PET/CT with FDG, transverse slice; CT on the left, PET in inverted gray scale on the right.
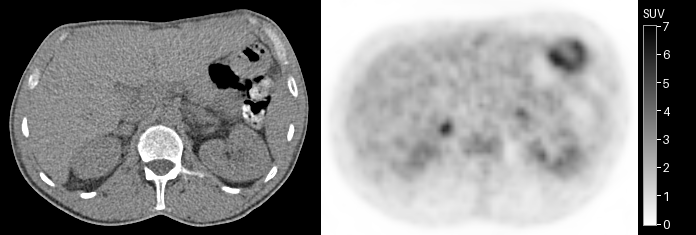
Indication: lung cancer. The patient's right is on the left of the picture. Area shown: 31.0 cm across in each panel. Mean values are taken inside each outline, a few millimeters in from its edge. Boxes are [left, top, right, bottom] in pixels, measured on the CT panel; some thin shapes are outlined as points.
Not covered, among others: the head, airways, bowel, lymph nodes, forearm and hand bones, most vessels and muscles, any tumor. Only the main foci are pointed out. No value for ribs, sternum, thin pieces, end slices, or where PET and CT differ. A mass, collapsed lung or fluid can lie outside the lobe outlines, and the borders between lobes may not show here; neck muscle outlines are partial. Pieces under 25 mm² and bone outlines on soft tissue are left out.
Abdominal level.
Structures:
Left adrenal: [196, 112, 209, 123]
Right adrenal: [116, 124, 132, 134]; no mean, as the focus overlaps it
Gallbladder: [116, 84, 123, 89]
Left kidney: [199, 127, 269, 180]; mean SUV 2.8, above the liver
Right kidney: [71, 136, 120, 178]; mean SUV 2.9, above the liver
Liver: [30, 29, 252, 182]; mean SUV 2.1
Pancreas: [185, 76, 217, 103]; mean SUV 2.4, similar to the liver
Spleen: [267, 118, 284, 154]; mean SUV 1.6, below the liver
Stomach with its contents: [225, 46, 268, 75]; mean SUV 4.4, well above the liver
Aorta: [159, 106, 181, 123]; mean SUV 2.0, similar to the liver
IVC: [122, 101, 151, 122]; mean SUV 1.6, below the liver
Left paraspinal muscles: [167, 178, 240, 215]; mean SUV 0.8
Right paraspinal muscles: [84, 179, 154, 214]; mean SUV 0.8
Left psoas muscle: [187, 143, 192, 162]
Right psoas muscle: [127, 146, 135, 165]
Vertebra: [137, 126, 188, 208]; mean SUV 2.8
Right ribs: [30, 76, 35, 86] and [22, 118, 27, 135] and [41, 172, 52, 185] and [81, 192, 94, 197]
Left ribs: [289, 78, 297, 95] and [289, 124, 292, 138] and [265, 167, 277, 180] and [224, 187, 238, 192]
A focus of increased uptake lies over the right adrenal, at [119, 122, 129, 134]; SUV up to 5.8 here.